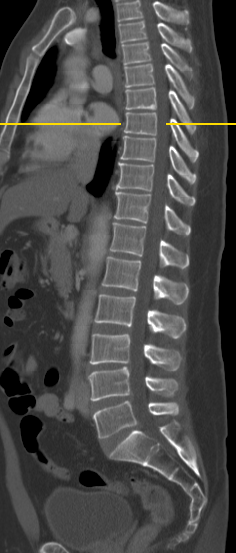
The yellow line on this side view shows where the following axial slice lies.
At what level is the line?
The line crosses the T8 vertebral body.
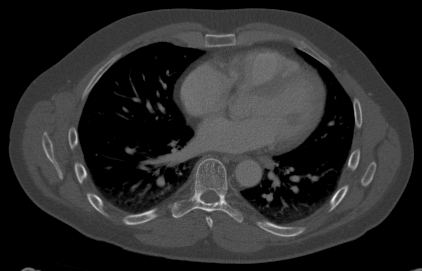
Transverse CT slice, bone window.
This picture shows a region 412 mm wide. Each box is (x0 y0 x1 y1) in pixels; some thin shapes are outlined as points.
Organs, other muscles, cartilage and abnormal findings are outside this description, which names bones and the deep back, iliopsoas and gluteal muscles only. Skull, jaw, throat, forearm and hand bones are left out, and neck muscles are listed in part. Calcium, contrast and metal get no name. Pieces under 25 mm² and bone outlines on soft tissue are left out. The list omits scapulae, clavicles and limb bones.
Anatomy:
- Part of T7: (206 217 211 227)
- T8 vertebra: (172 159 242 221)
- Left 4th rib: (299 42 328 65)
- Left 5th rib: (354 99 361 127)
- Left 6th rib: (348 149 359 168)
- Left 7th rib: (329 185 347 210)
- Left 8th rib: (255 219 304 236)
- Right 4th rib: (83 53 121 96)
- Right 5th rib: (69 128 76 147)
- Right 6th rib: (75 163 85 182)
- Right 7th rib: (86 193 107 215)
- Right 8th rib: (123 210 154 224) and (167 203 175 209)
- Sternum: (204 34 236 46)
- Left deep back muscles: (215 214 261 245)
- Right deep back muscles: (155 213 204 239)